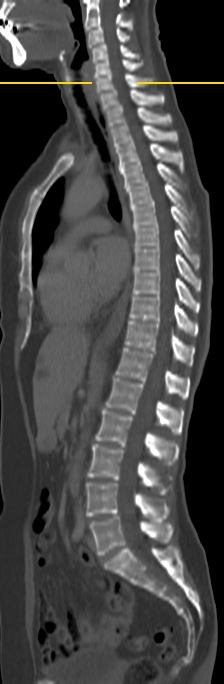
Sagittal CT along the spine; the yellow line, broken over the vertebra, marks the level of the next picture.
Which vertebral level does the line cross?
Level: C6.
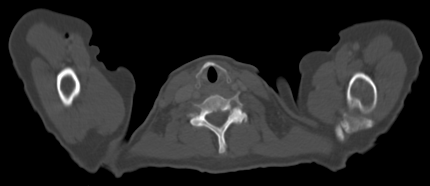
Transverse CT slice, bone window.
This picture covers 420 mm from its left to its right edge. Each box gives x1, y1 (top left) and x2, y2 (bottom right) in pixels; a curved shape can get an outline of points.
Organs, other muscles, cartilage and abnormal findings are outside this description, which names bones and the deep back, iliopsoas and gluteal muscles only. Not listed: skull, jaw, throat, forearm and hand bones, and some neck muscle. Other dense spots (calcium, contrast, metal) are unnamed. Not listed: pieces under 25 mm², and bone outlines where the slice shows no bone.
| Structure | Location |
|---|---|
| C6 vertebra | outline 238,92 241,111 235,109 234,113 242,115 244,112 247,119 228,124 224,132 225,151 218,153 220,146 215,132 204,125 192,125 189,114 199,115 202,109 194,104 201,104 211,95 231,98 |
| part of C7 | x1=235 y1=110 x2=242 y2=114 |
| left clavicle | x1=335 y1=123 x2=344 y2=139 |
| left humerus | x1=345 y1=71 x2=377 y2=117 |
| right humerus | x1=57 y1=66 x2=79 y2=107 |
| left scapula | x1=341 y1=113 x2=373 y2=132 |
| left deep back muscles (part) | x1=228 y1=127 x2=254 y2=153 |
| right deep back muscles (part) | x1=183 y1=130 x2=211 y2=151 |